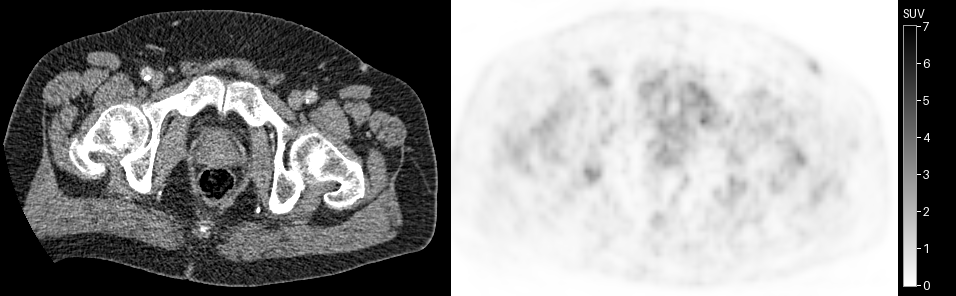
PET/CT with FDG, axial slice; CT on the left, PET in inverted gray scale on the right.
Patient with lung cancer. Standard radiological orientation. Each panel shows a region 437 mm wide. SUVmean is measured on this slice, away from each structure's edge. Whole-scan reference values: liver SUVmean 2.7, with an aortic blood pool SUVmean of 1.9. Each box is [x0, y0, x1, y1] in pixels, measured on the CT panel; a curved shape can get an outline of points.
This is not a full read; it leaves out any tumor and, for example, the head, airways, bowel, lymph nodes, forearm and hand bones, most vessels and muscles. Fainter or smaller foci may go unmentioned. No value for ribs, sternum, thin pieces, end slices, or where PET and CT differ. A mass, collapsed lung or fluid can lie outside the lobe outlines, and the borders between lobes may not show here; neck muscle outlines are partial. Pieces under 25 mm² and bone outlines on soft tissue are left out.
Pelvis.
Left femoral artery: [304, 90, 317, 103]. The right femoral artery is at [141, 67, 153, 80]. The left femoral vein is at [288, 90, 303, 107]. Right femoral vein: [151, 73, 163, 87]. Left gluteus maximus, [223, 198, 396, 260], SUVmean 0.5. The right gluteus maximus is at [32, 179, 179, 247], SUVmean 0.5. The right gluteus medius is at [52, 136, 68, 166]. Left iliopsoas [312, 102, 351, 147]: SUVmean 1.0. Right iliopsoas, [98, 74, 134, 98], SUVmean 0.8. The left acetabulum, ischium and pubic bone are at outline 234,82 250,82 259,88 265,103 288,127 282,136 282,163 302,174 303,187 291,209 282,214 272,212 269,207 278,146 277,128 270,121 252,126 239,113 224,109 228,88, SUVmean 1.8. The right acetabulum, ischium and pubic bone are at outline 201,76 213,76 222,84 222,101 219,106 206,104 193,115 174,112 163,118 151,167 150,189 138,192 129,184 120,162 152,138 151,119 144,113 143,105 156,104 182,93, SUVmean 1.4. The coccyx or lowest sacrum is at [200, 227, 207, 232]. Left femur [290, 132, 364, 207]: SUVmean 0.8. Right femur [69, 104, 148, 175]: SUVmean 1.0.